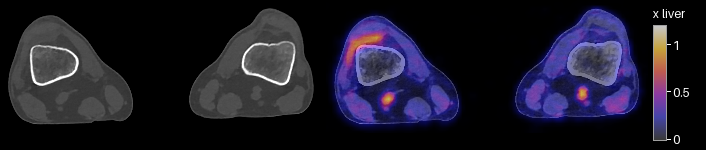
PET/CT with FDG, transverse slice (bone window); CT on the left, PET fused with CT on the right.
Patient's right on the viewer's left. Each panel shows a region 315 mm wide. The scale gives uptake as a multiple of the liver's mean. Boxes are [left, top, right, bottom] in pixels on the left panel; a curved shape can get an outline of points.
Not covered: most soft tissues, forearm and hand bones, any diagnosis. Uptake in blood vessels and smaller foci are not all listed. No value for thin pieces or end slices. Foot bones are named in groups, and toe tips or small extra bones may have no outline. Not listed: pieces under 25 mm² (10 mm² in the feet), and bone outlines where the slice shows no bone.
Thigh level.
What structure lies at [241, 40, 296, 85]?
Left femur, mean uptake 0.1 times the liver's.
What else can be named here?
Right femur: [29, 43, 79, 85]; mean uptake 0.1 times the liver's